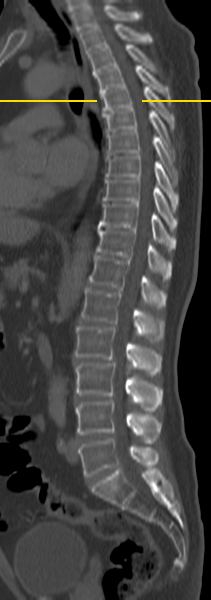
The yellow line on this side view shows where the following axial slice lies.
The line crosses the T5 vertebral body.
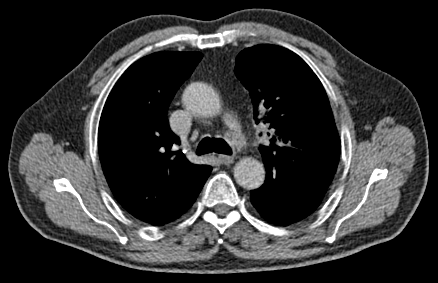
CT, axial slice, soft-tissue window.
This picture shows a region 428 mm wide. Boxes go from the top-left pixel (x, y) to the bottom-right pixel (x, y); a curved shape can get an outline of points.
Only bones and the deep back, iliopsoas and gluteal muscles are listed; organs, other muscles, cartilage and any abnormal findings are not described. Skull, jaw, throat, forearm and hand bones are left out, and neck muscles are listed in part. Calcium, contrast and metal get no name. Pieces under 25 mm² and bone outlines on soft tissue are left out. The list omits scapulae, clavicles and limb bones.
On this slice:
- T5 vertebra: (203, 174) to (238, 206) and (203, 213) to (239, 232)
- Left 3rd rib: outline (283, 41) (301, 51) (318, 68) (329, 83) (335, 98) (325, 89) (313, 68) (298, 53) (289, 49) (287, 45) (283, 45)
- Left 4th rib: (342, 128) to (350, 173)
- Left 5th rib: outline (336, 191) (341, 191) (341, 193) (332, 212) (313, 227) (313, 223) (320, 216) (320, 210)
- Left 6th rib: outline (241, 200) (245, 210) (252, 217) (266, 225) (285, 231) (284, 234) (262, 231) (252, 224) (239, 209)
- Right 3rd rib: outline (140, 53) (122, 71) (105, 97) (96, 130) (95, 161) (92, 162) (89, 123) (94, 106) (112, 76)
- Right 4th rib: (102, 193) to (130, 222)
- Right 5th rib: (140, 227) to (162, 239)
- Right 6th rib: (181, 202) to (203, 227)
- Sternum: (196, 33) to (224, 47)
- Left deep back muscles: (226, 223) to (262, 247)
- Right deep back muscles: (183, 223) to (216, 249)